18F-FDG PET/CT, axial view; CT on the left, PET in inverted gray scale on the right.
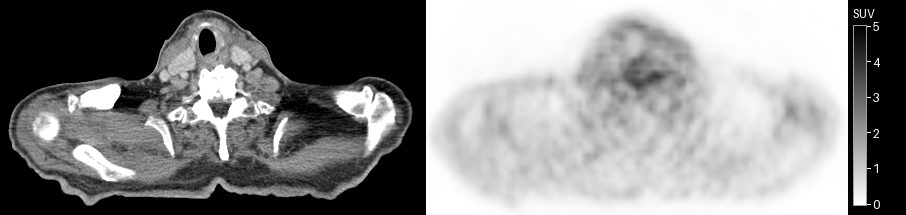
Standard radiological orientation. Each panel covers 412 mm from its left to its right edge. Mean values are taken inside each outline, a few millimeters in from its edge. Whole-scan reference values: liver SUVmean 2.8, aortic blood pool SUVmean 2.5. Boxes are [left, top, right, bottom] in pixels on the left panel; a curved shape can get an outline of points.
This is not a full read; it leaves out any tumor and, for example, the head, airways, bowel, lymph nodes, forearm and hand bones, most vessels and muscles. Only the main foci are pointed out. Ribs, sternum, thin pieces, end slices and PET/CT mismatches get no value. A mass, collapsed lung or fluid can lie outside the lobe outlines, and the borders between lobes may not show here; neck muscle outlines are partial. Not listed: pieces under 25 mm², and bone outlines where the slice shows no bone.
Level of the thoracic inlet.
| Structure | Location | Uptake |
|---|---|---|
| left thyroid lobe | [231, 46, 249, 59] | - |
| right thyroid lobe | [180, 47, 195, 63] | - |
| left deep back muscles | [228, 119, 253, 153] | SUVmean 1.0 |
| right deep back muscles | [188, 122, 215, 151] | SUVmean 1.1 |
| left clavicle | [335, 88, 372, 116] | SUVmean 1.4 |
| right clavicle | [68, 83, 119, 113] | SUVmean 0.7 |
| right humerus | [33, 109, 63, 145] | SUVmean 0.8 |
| left scapula | [365, 94, 394, 153] | SUVmean 1.3 |
| right scapula | outline 62,134 67,144 88,145 113,164 132,170 134,174 103,177 90,166 62,152 56,145 and [162, 132, 171, 150] | SUVmean 1.0 |
| vertebrae (parts of three levels) | [202, 66, 230, 76] and [197, 69, 236, 102] and [184, 95, 192, 101] and outline 242,99 255,103 258,114 253,118 236,114 227,120 224,126 226,159 220,158 220,135 215,122 209,118 182,122 185,111 202,102 210,109 210,116 221,122 236,111 231,105 and [230, 108, 235, 113] | SUVmean 2.5 |
| right rib | [168, 107, 184, 119] | - |
| left rib | [257, 102, 272, 113] | - |